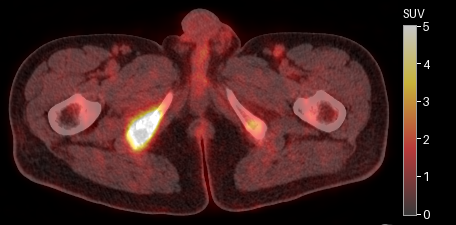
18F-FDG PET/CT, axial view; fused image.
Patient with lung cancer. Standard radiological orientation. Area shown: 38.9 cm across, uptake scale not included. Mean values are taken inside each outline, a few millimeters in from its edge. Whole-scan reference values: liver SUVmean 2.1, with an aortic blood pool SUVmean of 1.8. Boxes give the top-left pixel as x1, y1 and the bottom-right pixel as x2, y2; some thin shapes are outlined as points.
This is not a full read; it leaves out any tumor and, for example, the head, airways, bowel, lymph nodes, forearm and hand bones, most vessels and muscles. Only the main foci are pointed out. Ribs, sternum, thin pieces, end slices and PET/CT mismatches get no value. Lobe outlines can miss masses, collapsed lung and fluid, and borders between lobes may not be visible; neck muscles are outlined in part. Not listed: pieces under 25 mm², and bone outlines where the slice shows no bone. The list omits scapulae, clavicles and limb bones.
Pelvic level.
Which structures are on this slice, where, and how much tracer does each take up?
Left gluteus maximus, x1=237 y1=141 x2=345 y2=189, SUVmean 0.8. Right gluteus maximus x1=60 y1=147 x2=176 y2=190: SUVmean 0.7. Right iliopsoas: x1=88 y1=84 x2=96 y2=92. The left hip bone is at outline 226,87 249,113 264,122 262,140 257,140 238,118 226,97, SUVmean 2.2. Right hip bone, outline 168,93 171,93 170,104 157,121 150,138 134,149 126,137 129,128 150,116, overlapped by the focus.
Focal uptake in the right hip bone, at x1=129 y1=109 x2=160 y2=146: peak above SUV 5, the top of the scale.